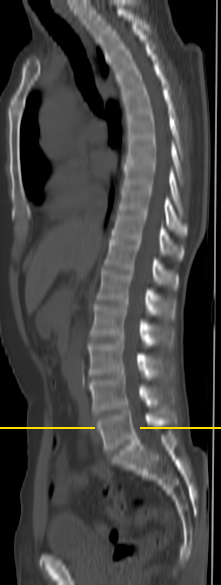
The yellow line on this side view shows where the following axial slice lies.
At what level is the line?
The line crosses the L5 vertebral body.
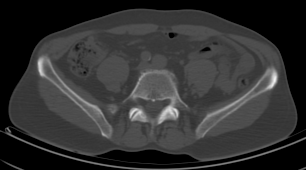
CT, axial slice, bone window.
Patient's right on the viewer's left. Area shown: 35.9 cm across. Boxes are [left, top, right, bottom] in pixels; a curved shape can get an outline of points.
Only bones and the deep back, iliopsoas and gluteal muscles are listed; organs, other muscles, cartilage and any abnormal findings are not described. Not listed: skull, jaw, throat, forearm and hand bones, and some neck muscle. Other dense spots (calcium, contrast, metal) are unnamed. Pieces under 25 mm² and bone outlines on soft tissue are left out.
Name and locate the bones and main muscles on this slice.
Labeled structures:
L5: [124, 70, 187, 124] and [132, 110, 148, 121]
Left iliac bone: outline 272,66 276,70 277,81 271,89 252,98 217,122 203,136 197,137 196,129 209,113 242,97
Right iliac bone: outline 42,55 48,57 56,74 70,89 97,106 111,127 110,138 102,135 96,123 81,108 39,74 37,61
Sacrum: [109, 106, 115, 112]
Left paraspinal muscles: [158, 122, 192, 147]
Right paraspinal muscles: [115, 118, 147, 145]
Left gluteus medius: outline 264,93 268,95 268,102 253,121 225,133 210,134 220,122
Right gluteus medius: outline 39,79 48,82 82,111 95,124 96,131 89,131 55,111 41,95 37,84
Left psoas muscle: [185, 60, 214, 93]
Left iliacus muscle: [214, 100, 230, 107]
Right psoas muscle: [97, 57, 128, 88]
Right iliacus muscle: outline 62,76 89,93 94,100 90,101 73,90